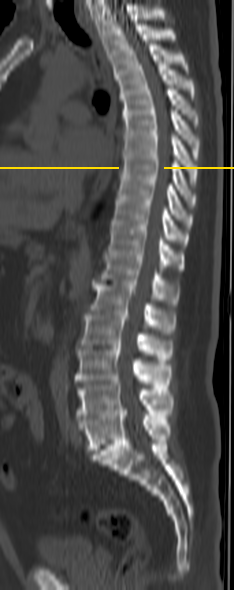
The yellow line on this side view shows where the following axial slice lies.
The slice is at T8.
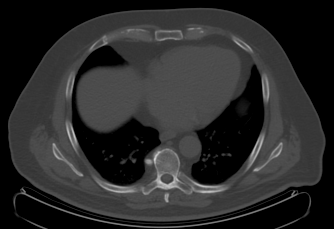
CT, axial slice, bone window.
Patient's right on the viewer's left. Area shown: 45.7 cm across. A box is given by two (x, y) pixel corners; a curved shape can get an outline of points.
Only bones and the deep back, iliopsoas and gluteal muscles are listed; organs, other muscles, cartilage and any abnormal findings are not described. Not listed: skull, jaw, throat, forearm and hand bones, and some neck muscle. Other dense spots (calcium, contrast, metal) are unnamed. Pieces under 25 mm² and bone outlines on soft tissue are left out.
The part of T7 is at (165, 193)-(168, 201). T8 vertebra: (142, 149)-(191, 194). The left 5th rib is at (233, 37)-(252, 52). The left 6th rib is at (262, 75)-(268, 103). The left 7th rib is at outline (261, 134) (263, 134) (263, 139) (260, 148) (246, 171) (249, 157). The left 8th rib is at outline (181, 171) (189, 179) (200, 185) (223, 185) (226, 188) (215, 192) (195, 191) (180, 178). Right 5th rib: (89, 36)-(106, 51). Right 6th rib: (66, 72)-(73, 99). Right 7th rib: (66, 122)-(77, 153). Right 8th rib: (96, 179)-(143, 192). Sternum at (154, 30)-(182, 40). Left scapula: outline (280, 143) (282, 144) (280, 153) (273, 157) (260, 169) (254, 171) (255, 168) (262, 165) (269, 158) (273, 150). Right scapula: outline (53, 144) (81, 173) (81, 176) (78, 175) (66, 162) (54, 155) (52, 150). Left deep back muscles: (170, 190)-(199, 203). Right deep back muscles at (133, 190)-(163, 203).